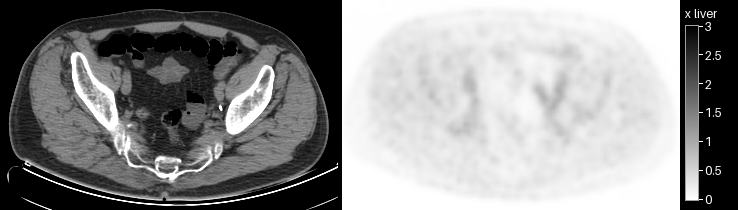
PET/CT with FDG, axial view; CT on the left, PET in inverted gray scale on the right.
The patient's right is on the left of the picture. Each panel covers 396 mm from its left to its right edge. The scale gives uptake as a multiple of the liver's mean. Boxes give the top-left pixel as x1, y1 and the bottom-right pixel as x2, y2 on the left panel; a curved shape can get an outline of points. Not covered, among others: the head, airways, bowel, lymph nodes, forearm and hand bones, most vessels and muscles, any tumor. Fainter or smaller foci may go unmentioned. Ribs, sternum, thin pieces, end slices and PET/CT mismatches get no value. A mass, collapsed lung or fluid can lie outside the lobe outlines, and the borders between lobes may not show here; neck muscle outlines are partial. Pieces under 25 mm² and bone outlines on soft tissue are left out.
Pelvis.
| Structure | Location | Uptake |
|---|---|---|
| left external iliac artery | x1=218 y1=81 x2=224 y2=88 | - |
| right external iliac artery | x1=123 y1=71 x2=129 y2=80 | - |
| left external iliac vein | x1=214 y1=86 x2=223 y2=100 | - |
| right external iliac vein | x1=121 y1=80 x2=130 y2=94 | - |
| left deep back muscles | x1=181 y1=176 x2=190 y2=183 | - |
| left gluteus maximus | x1=202 y1=137 x2=298 y2=183 | mean uptake 0.3 times the liver's |
| right gluteus maximus | x1=42 y1=123 x2=132 y2=182 | mean uptake 0.3 times the liver's |
| left gluteus medius | x1=243 y1=70 x2=312 y2=139 | mean uptake 0.3 times the liver's |
| right gluteus medius | x1=32 y1=54 x2=93 y2=130 | mean uptake 0.4 times the liver's |
| left gluteus minimus | outline 283,65 287,68 287,77 282,100 265,118 254,123 272,100 277,72 | mean uptake 0.4 times the liver's |
| right gluteus minimus | outline 60,50 67,54 73,85 87,112 73,101 65,89 57,55 | mean uptake 0.3 times the liver's |
| left iliopsoas | outline 262,49 273,54 272,59 260,67 243,91 233,96 228,95 225,90 227,80 | mean uptake 0.3 times the liver's |
| right iliopsoas | outline 80,38 88,43 101,60 119,70 120,80 116,87 107,87 94,75 86,58 76,46 75,41 | mean uptake 0.4 times the liver's |
| left ilium | x1=226 y1=66 x2=274 y2=133 and x1=214 y1=144 x2=221 y2=157 | mean uptake 0.5 times the liver's |
| right ilium | outline 75,52 82,54 93,76 113,94 117,121 126,142 123,149 116,147 111,133 76,91 71,62 71,56 | mean uptake 0.5 times the liver's |
| sacrum | outline 128,138 138,156 150,166 158,157 175,158 182,165 191,164 207,150 211,154 211,160 200,170 185,171 173,179 162,177 143,166 129,165 124,154 | mean uptake 0.2 times the liver's |